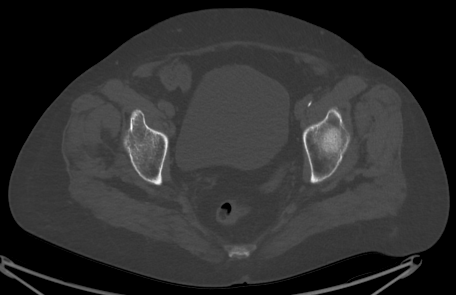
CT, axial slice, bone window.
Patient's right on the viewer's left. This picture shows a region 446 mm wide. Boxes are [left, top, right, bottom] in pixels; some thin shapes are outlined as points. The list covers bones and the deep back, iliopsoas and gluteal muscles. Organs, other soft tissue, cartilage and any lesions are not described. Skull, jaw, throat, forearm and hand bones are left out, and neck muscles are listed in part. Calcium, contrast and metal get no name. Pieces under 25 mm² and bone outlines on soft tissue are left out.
Pelvic level.
The left ilium and acetabulum are at [303, 107, 349, 182]. Right ilium and acetabulum at [124, 109, 167, 184]. Coccyx or lowest sacrum: [228, 246, 252, 257]. Left gluteus maximus: outline 392,171 396,171 403,182 401,201 393,210 327,228 279,254 267,251 272,238 307,207 369,184. Right gluteus maximus at outline 77,176 103,184 180,219 211,244 213,257 200,257 100,218 74,197 72,184. Left gluteus medius: [359, 105, 398, 179]. The right gluteus medius is at [67, 114, 107, 177]. Left gluteus minimus: [339, 104, 370, 175]. The right gluteus minimus is at [102, 111, 133, 173]. Left iliopsoas at [304, 84, 351, 122]. Right iliopsoas: [119, 90, 167, 131].